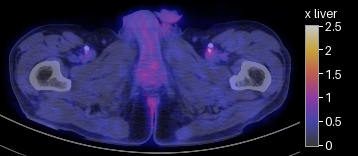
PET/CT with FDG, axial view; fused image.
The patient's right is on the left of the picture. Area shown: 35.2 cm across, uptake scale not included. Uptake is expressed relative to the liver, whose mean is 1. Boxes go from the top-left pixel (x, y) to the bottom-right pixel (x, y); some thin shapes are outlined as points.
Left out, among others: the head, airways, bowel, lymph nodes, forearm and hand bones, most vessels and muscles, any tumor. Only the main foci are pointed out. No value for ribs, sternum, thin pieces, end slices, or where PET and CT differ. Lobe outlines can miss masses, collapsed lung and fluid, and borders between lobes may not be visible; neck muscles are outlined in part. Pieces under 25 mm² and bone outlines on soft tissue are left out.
Level of the upper thighs, below the pelvic bones.
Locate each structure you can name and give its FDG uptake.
On this slice:
Left gluteus maximus: outline (247, 100) (262, 102) (261, 108) (249, 118) (186, 138) (179, 135) (183, 127) (211, 118); mean uptake 0.4 times the liver's
Right gluteus maximus: (38, 97) to (127, 136); mean uptake 0.3 times the liver's
Left femur: (230, 61) to (270, 91); mean uptake 0.2 times the liver's
Right femur: (29, 60) to (70, 91); mean uptake 0.1 times the liver's